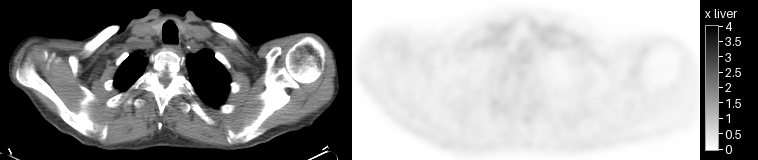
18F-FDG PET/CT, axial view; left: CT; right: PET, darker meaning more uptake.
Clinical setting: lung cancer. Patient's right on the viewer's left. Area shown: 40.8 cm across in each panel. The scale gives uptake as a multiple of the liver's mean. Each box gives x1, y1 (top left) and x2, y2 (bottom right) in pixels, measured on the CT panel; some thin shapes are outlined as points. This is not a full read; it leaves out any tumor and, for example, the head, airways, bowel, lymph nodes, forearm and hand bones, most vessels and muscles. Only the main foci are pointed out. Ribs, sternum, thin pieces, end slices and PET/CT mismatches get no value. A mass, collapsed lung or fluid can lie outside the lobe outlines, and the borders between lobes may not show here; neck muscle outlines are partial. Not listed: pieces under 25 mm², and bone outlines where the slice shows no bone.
Level of the thoracic inlet.
The left upper lobe is at x1=186 y1=50 x2=230 y2=108, mean uptake 0.2 times the liver's. Right upper lobe at x1=113 y1=53 x2=147 y2=91. The left thyroid lobe is at x1=175 y1=20 x2=186 y2=34. The right thyroid lobe is at x1=153 y1=20 x2=163 y2=35. Left deep back muscles, x1=165 y1=98 x2=188 y2=129, mean uptake 0.5 times the liver's. The right deep back muscles are at x1=133 y1=93 x2=156 y2=128, mean uptake 0.5 times the liver's. The left clavicle is at x1=214 y1=23 x2=235 y2=38. The right clavicle is at outline 110,27 115,27 116,29 93,50 88,51 86,46 and x1=47 y1=55 x2=63 y2=68. Left humerus, x1=286 y1=39 x2=323 y2=82, mean uptake 0.1 times the liver's. Left scapula outline 274,48 280,49 274,60 274,67 284,67 298,87 286,89 289,100 262,124 259,133 250,138 230,138 229,130 240,130 249,126 260,114 263,105 258,96 266,89 264,77 268,67 267,56: mean uptake 0.4 times the liver's. Right scapula, outline 34,49 45,51 48,55 45,62 34,66 35,72 70,110 80,110 80,104 86,96 85,89 95,97 90,105 90,114 94,121 106,128 104,137 97,138 87,130 83,132 71,125 62,117 51,99 18,77 18,73 24,74 26,63 and x1=63 y1=54 x2=77 y2=72, mean uptake 0.3 times the liver's. Vertebrae (parts of three levels) x1=154 y1=52 x2=179 y2=74 and outline 152,74 164,90 173,78 178,77 189,94 174,94 160,112 154,92 139,88 and x1=135 y1=100 x2=141 y2=105 and x1=182 y1=103 x2=189 y2=111: mean uptake 0.6 times the liver's. Right ribs: x1=116 y1=53 x2=128 y2=64 and x1=130 y1=73 x2=148 y2=88 and x1=105 y1=80 x2=112 y2=90 and x1=108 y1=93 x2=126 y2=106. Left ribs at x1=215 y1=53 x2=229 y2=67 and x1=184 y1=80 x2=192 y2=92 and x1=230 y1=83 x2=238 y2=92 and x1=221 y1=105 x2=231 y2=112 and x1=194 y1=105 x2=205 y2=117.